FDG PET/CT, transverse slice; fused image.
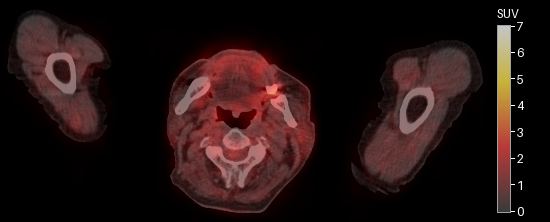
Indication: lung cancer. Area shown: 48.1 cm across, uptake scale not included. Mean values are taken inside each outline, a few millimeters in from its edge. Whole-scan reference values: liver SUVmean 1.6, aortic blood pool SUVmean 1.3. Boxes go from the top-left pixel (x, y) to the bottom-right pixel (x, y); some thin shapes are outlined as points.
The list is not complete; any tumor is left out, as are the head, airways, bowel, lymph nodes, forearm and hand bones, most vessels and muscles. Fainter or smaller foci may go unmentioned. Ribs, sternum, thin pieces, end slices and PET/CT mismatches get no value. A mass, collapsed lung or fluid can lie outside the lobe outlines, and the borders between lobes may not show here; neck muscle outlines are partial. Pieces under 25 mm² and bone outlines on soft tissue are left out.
Level of the upper cervical spine.
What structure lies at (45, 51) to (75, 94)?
Right humerus, SUVmean about 0.6.
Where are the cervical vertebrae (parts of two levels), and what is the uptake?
At (223, 129) to (248, 149) and outline (260, 136) (268, 144) (263, 149) (262, 158) (250, 167) (242, 186) (233, 178) (230, 186) (226, 185) (223, 172) (209, 155) (220, 150) (228, 161) (239, 163) (248, 157) (249, 150) (257, 145) and (201, 138) to (208, 143) and (206, 146) to (220, 155); SUVmean about 1.1.
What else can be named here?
Left humerus: (399, 85) to (434, 134); SUVmean about 0.5
There is a focus of increased uptake at the level of the upper neck, left of the midline, in front of the spine (peak SUV 3.1 in this picture), at (263, 87) to (277, 99).